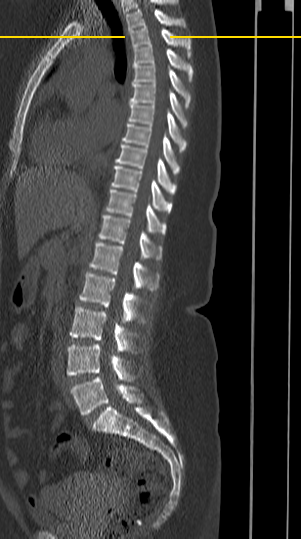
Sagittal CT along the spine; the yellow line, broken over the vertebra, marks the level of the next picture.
The line runs through the body of T3.
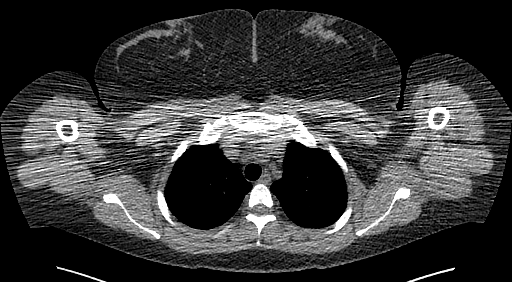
CT, axial slice, soft-tissue window.
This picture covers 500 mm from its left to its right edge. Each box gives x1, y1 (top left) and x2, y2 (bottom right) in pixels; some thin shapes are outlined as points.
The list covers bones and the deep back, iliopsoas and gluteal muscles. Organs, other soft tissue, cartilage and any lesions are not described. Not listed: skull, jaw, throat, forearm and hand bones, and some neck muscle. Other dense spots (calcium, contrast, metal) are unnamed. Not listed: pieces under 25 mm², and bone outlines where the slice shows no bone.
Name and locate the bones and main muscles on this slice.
T3 vertebra at x1=249 y1=185 x2=273 y2=207 and x1=246 y1=216 x2=274 y2=231. The sternum is at x1=228 y1=112 x2=283 y2=132. Left humerus at x1=428 y1=106 x2=449 y2=129. Right humerus: x1=56 y1=120 x2=78 y2=141. Left scapula at x1=357 y1=188 x2=409 y2=234. Right scapula at x1=104 y1=193 x2=159 y2=237. Left deep back muscles: x1=263 y1=223 x2=290 y2=244. Right deep back muscles: x1=231 y1=222 x2=256 y2=242. Right ribs: x1=198 y1=125 x2=217 y2=144 and x1=172 y1=142 x2=187 y2=161 and x1=158 y1=191 x2=171 y2=222. Left ribs: x1=291 y1=119 x2=316 y2=145 and x1=329 y1=146 x2=347 y2=170 and x1=329 y1=208 x2=351 y2=231.